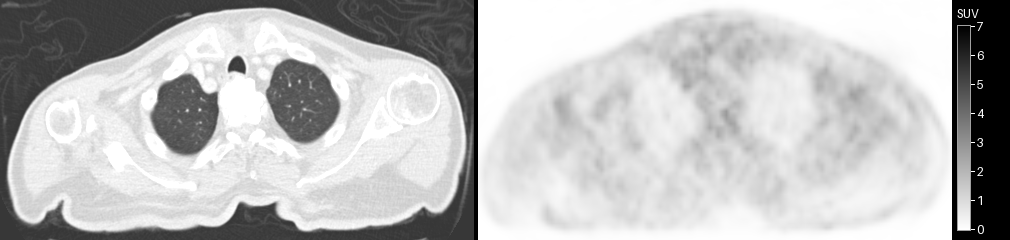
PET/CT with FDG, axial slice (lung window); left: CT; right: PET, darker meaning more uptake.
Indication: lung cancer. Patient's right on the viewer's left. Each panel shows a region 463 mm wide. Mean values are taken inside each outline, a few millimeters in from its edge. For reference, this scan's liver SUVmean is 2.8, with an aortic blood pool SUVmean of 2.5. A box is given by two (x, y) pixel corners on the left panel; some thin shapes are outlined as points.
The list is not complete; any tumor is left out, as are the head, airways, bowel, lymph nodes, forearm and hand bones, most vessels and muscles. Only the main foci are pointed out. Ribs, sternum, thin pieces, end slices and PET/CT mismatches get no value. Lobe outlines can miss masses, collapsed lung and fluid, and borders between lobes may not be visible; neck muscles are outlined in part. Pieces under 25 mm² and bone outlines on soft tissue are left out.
The slice passes through the chest.
[{"structure": "left upper lobe", "location": "(266, 58)-(339, 142)", "uptake": "SUVmean 0.6, well below the liver"}, {"structure": "right upper lobe", "location": "(151, 74)-(217, 154)", "uptake": "SUVmean 0.6, well below the liver"}, {"structure": "left deep back muscles", "location": "(252, 148)-(282, 174)", "uptake": "SUVmean 1.0"}, {"structure": "right deep back muscles", "location": "(214, 149)-(243, 180)", "uptake": "SUVmean 1.2"}, {"structure": "left clavicle", "location": "(254, 23)-(286, 51)", "uptake": "SUVmean 1.5"}, {"structure": "right clavicle", "location": "(186, 28)-(223, 57)", "uptake": "SUVmean 1.3"}, {"structure": "left humerus", "location": "(386, 74)-(439, 124)", "uptake": "SUVmean 1.2"}, {"structure": "right humerus", "location": "(46, 101)-(80, 142)", "uptake": "SUVmean 1.1"}, {"structure": "left scapula", "location": "outline (381, 98) (385, 99) (387, 111) (400, 128) (380, 139) (365, 141) (336, 171) (298, 186) (303, 178) (314, 179) (322, 172) (332, 170) (352, 153)", "uptake": "SUVmean 1.6"}, {"structure": "right scapula", "location": "outline (113, 143) (118, 143) (131, 160) (150, 176) (167, 182) (191, 181) (192, 190) (165, 186) (129, 164) (118, 171) (106, 152) and (87, 118)-(94, 129)", "uptake": "SUVmean 1.3"}, {"structure": "vertebrae (parts of three levels)", "location": "(221, 78)-(260, 103) and (229, 100)-(259, 125) and (251, 129)-(262, 137) and (254, 132)-(263, 140) and (228, 132)-(237, 139) and (231, 138)-(239, 142) and (260, 138)-(282, 153) and (212, 143)-(233, 160)", "uptake": "SUVmean 1.7"}, {"structure": "right ribs", "location": "(163, 57)-(187, 79) and (141, 91)-(156, 108) and (146, 135)-(167, 156) and (198, 140)-(217, 165)"}, {"structure": "left ribs", "location": "(288, 44)-(314, 62) and (332, 77)-(348, 99) and (325, 126)-(344, 145) and (275, 138)-(300, 157)"}]